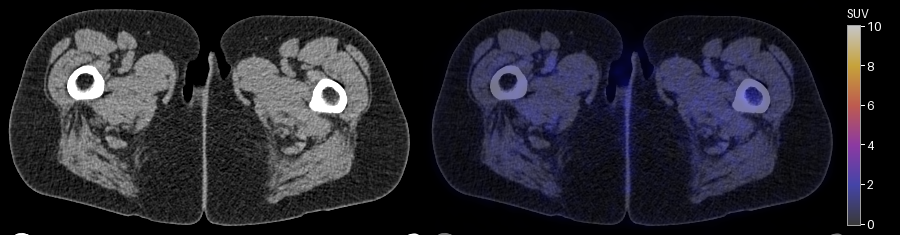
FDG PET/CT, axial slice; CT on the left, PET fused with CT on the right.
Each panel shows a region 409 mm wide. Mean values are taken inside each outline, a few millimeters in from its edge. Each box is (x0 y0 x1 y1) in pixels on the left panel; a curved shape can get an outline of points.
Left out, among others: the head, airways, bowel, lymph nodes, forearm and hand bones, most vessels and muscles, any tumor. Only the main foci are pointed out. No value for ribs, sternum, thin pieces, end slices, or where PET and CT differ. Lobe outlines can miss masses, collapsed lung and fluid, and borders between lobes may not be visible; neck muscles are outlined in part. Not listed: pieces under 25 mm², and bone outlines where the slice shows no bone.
Level of the upper thighs, below the pelvic bones.
The left gluteus maximus is at (274 133 350 195), mean SUV 0.7. Right gluteus maximus, (63 124 131 191), mean SUV 0.7. The left femur is at (309 79 346 112), mean SUV 1.4. Right femur (67 65 103 99): mean SUV 0.7.